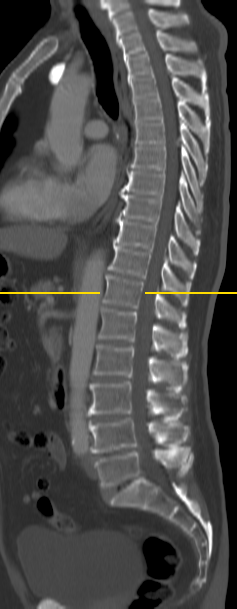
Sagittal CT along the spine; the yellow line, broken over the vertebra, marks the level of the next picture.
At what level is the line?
The line crosses the T12 vertebral body.
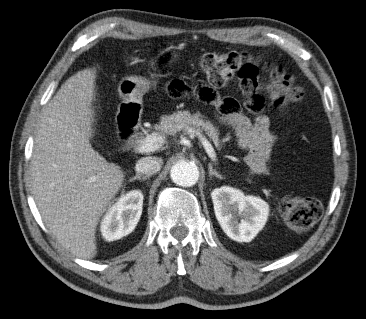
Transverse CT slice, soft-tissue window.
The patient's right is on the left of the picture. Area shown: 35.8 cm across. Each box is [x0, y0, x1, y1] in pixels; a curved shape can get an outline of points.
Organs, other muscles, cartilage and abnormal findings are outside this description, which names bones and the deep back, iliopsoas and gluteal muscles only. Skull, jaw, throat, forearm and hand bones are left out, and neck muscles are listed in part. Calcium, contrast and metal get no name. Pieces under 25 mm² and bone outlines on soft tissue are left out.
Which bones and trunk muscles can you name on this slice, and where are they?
Anatomy:
Part of T11: [178, 254, 185, 274]
T12 vertebra: [155, 188, 203, 254]
Left 8th rib: [324, 93, 332, 110]
Left 9th rib: [335, 137, 340, 154]
Left 10th rib: [329, 188, 339, 213]
Left 11th rib: [259, 255, 295, 270]
Left 12th rib: [203, 222, 216, 246]
Right 8th rib: [41, 83, 52, 104]
Right 9th rib: [26, 138, 32, 159]
Right 10th rib: [29, 198, 46, 231]
Right 11th rib: [76, 260, 106, 270]
Right 12th rib: [146, 222, 157, 244]
Left deep back muscles: [187, 251, 254, 290]
Right deep back muscles: [109, 249, 172, 290]